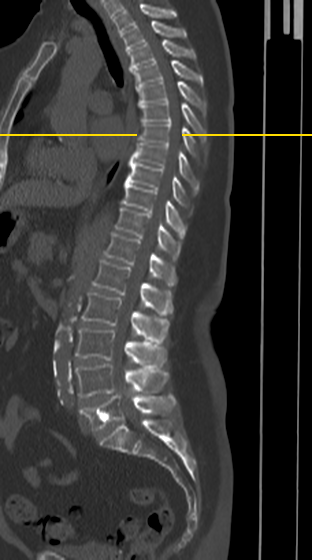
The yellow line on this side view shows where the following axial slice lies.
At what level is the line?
The line crosses the T7 vertebral body.
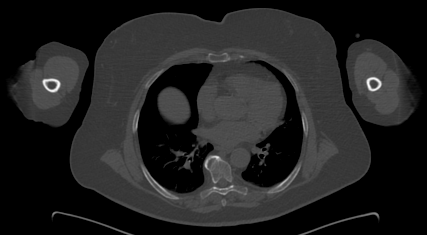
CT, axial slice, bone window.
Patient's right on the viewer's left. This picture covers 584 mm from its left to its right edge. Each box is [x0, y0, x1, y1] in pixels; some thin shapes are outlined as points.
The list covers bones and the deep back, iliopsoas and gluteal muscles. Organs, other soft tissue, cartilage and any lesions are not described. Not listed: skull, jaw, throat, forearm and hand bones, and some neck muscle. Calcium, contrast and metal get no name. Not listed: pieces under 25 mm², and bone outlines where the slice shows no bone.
Part of T6 at [222, 199, 225, 205]. The T7 vertebra is at [210, 158, 232, 183] and [200, 185, 246, 197]. The left 5th rib is at [283, 70, 298, 91]. The left 6th rib is at [302, 111, 307, 135]. The left 7th rib is at outline 300,163 297,174 287,186 278,192 267,192 284,181. Right 5th rib: [145, 70, 162, 87]. The right 6th rib is at [132, 109, 138, 132]. Right 7th rib at outline 141,165 158,185 167,193 178,198 166,197 158,192 147,180. Sternum at [207, 53, 229, 61]. Left humerus at [366, 76, 381, 91]. The right humerus is at [42, 78, 60, 92]. The left deep back muscles are at [228, 193, 254, 201]. The right deep back muscles are at [191, 194, 220, 205].